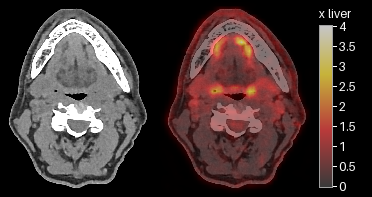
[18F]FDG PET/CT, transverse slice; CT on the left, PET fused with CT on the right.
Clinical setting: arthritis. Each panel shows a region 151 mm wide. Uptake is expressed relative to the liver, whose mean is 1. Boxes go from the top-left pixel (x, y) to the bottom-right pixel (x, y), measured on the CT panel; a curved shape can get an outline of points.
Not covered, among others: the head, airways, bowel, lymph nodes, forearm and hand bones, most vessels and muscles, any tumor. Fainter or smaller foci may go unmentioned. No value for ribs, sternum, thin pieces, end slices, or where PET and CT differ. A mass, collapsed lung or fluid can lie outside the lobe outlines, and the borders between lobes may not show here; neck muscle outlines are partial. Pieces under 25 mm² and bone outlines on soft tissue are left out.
Level of the upper cervical spine.
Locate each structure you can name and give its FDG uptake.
Cervical vertebra: (52, 103) to (102, 139); mean uptake 0.7 times the liver's
There is a focus of increased uptake at the level of the upper neck, over 4 cm in front of the spine, near the midline (peak uptake 3.6 times the liver's mean), at (75, 36) to (93, 63). Focal uptake at the level of the upper neck, left of the midline, in front of the spine, at (85, 85) to (97, 97): peak uptake 2.9 times the liver's mean. Focal uptake at the level of the upper neck, over 4 cm in front of the spine, at (52, 37) to (67, 57): peak uptake 2.6 times the liver's mean. There is a focus of increased uptake at the level of the upper neck, right of the midline, in front of the spine (peak uptake 2.5 times the liver's mean), at (49, 84) to (65, 95). A focus of increased uptake lies at the level of the upper neck, near the midline, in front of the spine, at (71, 86) to (80, 90); peak uptake 1.8 times the liver's mean.